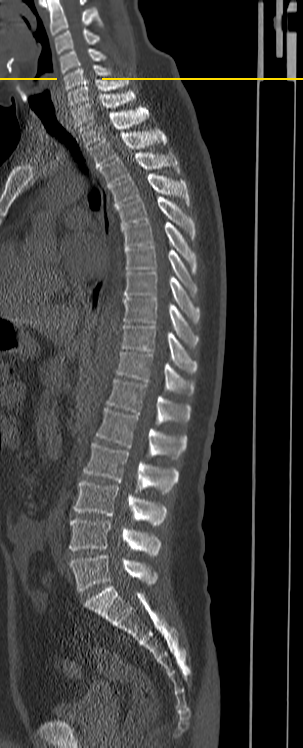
Sagittal CT along the spine; the yellow line, broken over the vertebra, marks the level of the next picture.
The line crosses the C5 vertebral body.
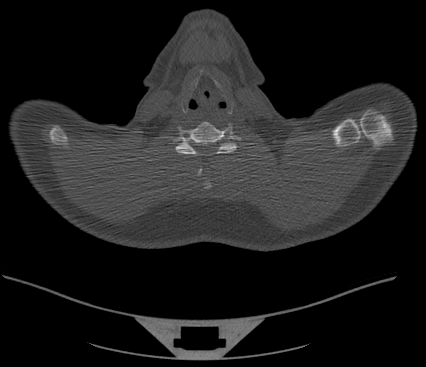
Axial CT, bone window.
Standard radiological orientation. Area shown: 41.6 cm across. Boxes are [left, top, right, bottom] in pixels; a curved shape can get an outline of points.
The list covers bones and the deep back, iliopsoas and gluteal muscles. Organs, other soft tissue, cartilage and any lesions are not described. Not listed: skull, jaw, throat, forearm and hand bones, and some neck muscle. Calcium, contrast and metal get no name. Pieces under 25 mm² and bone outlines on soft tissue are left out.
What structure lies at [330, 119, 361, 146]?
Left clavicle.
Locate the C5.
At [176, 121, 232, 154] and [216, 143, 237, 153] and [227, 135, 238, 139].
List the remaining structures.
Right paraspinal muscles (part): [173, 166, 194, 187]
Right clavicle: [49, 126, 69, 146]
Left paraspinal muscles (part): [215, 158, 240, 188]
Left scapula: [359, 110, 392, 150]